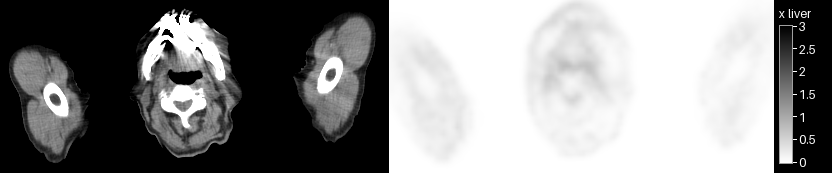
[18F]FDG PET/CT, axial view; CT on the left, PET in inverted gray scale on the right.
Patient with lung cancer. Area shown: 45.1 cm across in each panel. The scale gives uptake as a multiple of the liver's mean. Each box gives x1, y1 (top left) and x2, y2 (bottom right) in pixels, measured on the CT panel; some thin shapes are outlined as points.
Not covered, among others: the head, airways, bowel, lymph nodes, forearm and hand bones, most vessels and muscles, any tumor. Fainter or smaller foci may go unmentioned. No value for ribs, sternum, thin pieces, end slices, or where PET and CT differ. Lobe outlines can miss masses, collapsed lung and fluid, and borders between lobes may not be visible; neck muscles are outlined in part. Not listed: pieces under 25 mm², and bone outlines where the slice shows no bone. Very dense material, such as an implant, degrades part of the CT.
Level of the middle cervical spine.
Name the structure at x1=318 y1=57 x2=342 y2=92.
Left humerus, mean uptake 0.1 times the liver's.
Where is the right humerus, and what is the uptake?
At x1=44 y1=83 x2=67 y2=115; mean uptake 0.2 times the liver's.
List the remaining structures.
Cervical vertebra: x1=159 y1=86 x2=205 y2=127; mean uptake 0.3 times the liver's